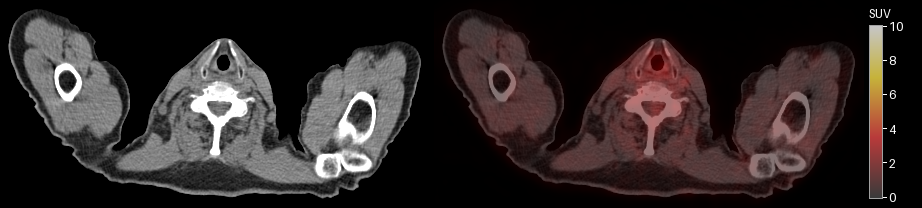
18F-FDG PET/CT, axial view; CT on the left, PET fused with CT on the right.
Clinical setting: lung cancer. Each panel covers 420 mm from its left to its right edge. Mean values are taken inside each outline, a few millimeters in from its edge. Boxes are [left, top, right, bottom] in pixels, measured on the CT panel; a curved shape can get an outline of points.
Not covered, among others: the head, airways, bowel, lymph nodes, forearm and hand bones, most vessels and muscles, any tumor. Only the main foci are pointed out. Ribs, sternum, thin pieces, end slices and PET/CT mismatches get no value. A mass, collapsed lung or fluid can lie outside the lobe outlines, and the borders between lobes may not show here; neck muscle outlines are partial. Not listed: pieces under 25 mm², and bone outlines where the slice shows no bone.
Level of the middle cervical spine.
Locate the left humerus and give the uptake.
At [337, 91, 375, 144]; SUVmean about 0.7.
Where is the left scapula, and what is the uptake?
At [339, 146, 370, 170]; SUVmean about 0.6.
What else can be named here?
Left clavicle: [316, 153, 340, 176]; SUVmean about 0.5
Left deep back muscles (part): [224, 140, 243, 159]; SUVmean about 0.8
Cervical vertebrae (parts of two levels): [190, 87, 252, 132] and [210, 131, 219, 153]
Right deep back muscles (part): [181, 131, 205, 155]; SUVmean about 1.1
Right humerus: [54, 62, 80, 100]; SUVmean about 0.5